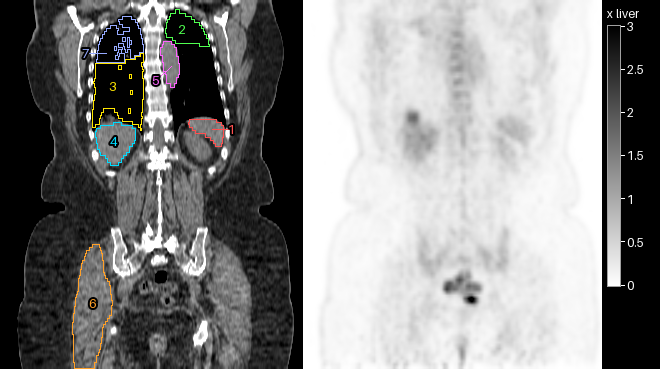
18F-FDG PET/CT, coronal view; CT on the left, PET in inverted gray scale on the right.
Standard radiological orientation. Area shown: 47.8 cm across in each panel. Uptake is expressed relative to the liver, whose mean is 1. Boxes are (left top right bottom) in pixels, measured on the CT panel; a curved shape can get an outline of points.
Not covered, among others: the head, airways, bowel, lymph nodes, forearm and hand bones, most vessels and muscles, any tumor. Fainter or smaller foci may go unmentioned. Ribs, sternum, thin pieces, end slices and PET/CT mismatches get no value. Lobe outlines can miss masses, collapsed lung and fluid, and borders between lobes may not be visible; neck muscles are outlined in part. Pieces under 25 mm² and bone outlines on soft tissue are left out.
The plane lies in the back part of the trunk.
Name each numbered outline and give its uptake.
1: spleen, mean uptake 0.8 times the liver's
2: left upper lobe, mean uptake 0.3 times the liver's
3: right lower lobe, mean uptake 0.3 times the liver's
4: liver, mean uptake on this slice 1.0 times the whole liver's mean
5: aorta, mean uptake 0.8 times the liver's
6: right gluteus maximus, mean uptake 0.3 times the liver's
7: right upper lobe, mean uptake 0.4 times the liver's
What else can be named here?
Left kidney: (183 131 212 162)
Left lower lobe: (171 44 224 130); mean uptake 0.3 times the liver's
Left deep back muscles: (163 166 201 237) and (159 0 167 2); mean uptake 0.3 times the liver's
Right deep back muscles: (117 169 156 240) and (131 0 146 5); mean uptake 0.3 times the liver's
Left gluteus maximus: (209 244 249 368); mean uptake 0.3 times the liver's
Left gluteus medius: (207 238 215 259)
Right gluteus medius: (105 238 112 259)
Left ilium: (188 228 206 274); mean uptake 0.7 times the liver's
Left ischium: (193 319 206 346); mean uptake 0.5 times the liver's
Right ilium: (111 228 129 277); mean uptake 0.7 times the liver's
Right ischium: (111 325 116 334)
Sacrum: (127 241 160 271) and (163 241 191 271) and (151 256 166 265); mean uptake 0.7 times the liver's
Left scapula: outline 224,13 227,13 227,18 225,22 225,33 227,38 228,58 231,66 232,90 229,90 228,87 230,77 230,66 227,58 226,38 223,28 220,24 216,24 215,21 215,16 217,16 218,19 220,19 221,16 224,15 and (229 0 239 5)
Right scapula: outline 68,6 74,6 78,24 82,28 92,25 91,30 83,34 80,44 78,59 80,96 78,96 78,47 81,34 73,24 73,19 70,18
Vertebrae (parts of 18 levels): (147 0 159 5) and (155 0 172 12) and (131 3 149 15) and (144 16 161 30) and (145 28 159 40) and (145 41 159 52) and (145 53 158 62) and (144 63 162 77) and (146 75 164 90) and (147 88 166 102) and (148 100 167 115) and (148 116 168 127) and (149 131 151 140) and (164 131 168 140) and (141 147 176 168) and (147 163 149 168) and (167 163 170 168) and (156 172 161 183) and (158 188 160 202) and (158 203 161 218) and (158 219 160 234) and (148 228 151 234) and (155 235 161 243); mean uptake 1.0 times the liver's
Right ribs: (138 16 142 21) and (101 22 107 27) and (94 34 97 43) and (91 50 94 55) and (89 63 92 71) and (88 78 91 87) and (89 94 91 102) and (86 113 90 121) and (89 128 92 140) and (144 131 147 140) and (92 150 96 158) and (107 172 113 177)
Left ribs: (176 3 188 8) and (163 16 165 21) and (202 22 206 27) and (208 34 212 40) and (212 47 215 55) and (215 63 219 71) and (218 75 221 83) and (221 91 224 102) and (225 109 228 118) and (226 128 229 137) and (170 131 173 143) and (222 147 226 158) and (210 166 214 174)
Focal uptake in the chest, right of the midline, next to the right lower lobe, at (106 113 113 115): peak uptake 1.6 times the liver's mean.
There is increased uptake outside the named organs at (163 297 172 302), (143 285 146 290) and (155 278 157 280) (brightest of these: peak above 3 times the liver's mean, the top of the scale).